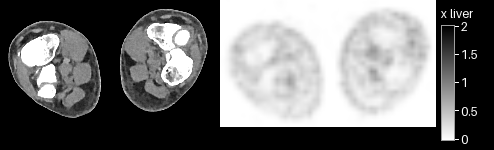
[18F]FDG PET/CT, axial view; CT on the left, PET in inverted gray scale on the right.
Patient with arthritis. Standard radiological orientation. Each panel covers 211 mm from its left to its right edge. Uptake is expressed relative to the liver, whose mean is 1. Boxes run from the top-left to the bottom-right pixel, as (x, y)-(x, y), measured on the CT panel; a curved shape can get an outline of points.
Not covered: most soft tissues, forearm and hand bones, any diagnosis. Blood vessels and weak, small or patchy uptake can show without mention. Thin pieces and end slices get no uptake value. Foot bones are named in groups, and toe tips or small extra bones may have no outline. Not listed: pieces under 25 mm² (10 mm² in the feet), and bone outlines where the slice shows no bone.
The slice passes through the ankles or feet.
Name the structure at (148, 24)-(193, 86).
Left tarsal bones, mean uptake 0.2 times the liver's.
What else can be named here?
Right tarsal bones: (20, 34)-(59, 98); mean uptake 0.2 times the liver's